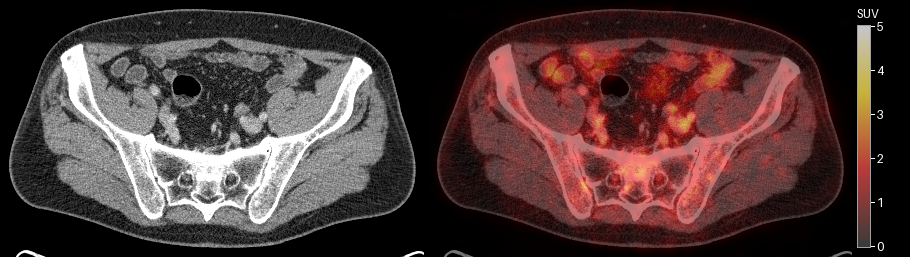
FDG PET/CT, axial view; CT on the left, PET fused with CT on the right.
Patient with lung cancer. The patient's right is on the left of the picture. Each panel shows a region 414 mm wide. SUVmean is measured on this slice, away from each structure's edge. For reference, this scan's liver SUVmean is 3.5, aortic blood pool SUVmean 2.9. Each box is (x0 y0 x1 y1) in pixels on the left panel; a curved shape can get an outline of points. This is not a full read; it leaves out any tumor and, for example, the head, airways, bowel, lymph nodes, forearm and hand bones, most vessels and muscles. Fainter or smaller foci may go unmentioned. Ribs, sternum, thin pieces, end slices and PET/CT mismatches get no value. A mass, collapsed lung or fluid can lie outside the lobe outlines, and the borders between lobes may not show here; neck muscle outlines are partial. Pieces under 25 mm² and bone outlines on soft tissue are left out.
Pelvis.
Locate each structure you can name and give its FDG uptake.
On this slice:
- Left iliac artery: (259 111 267 119)
- Right iliac artery: (149 85 159 95)
- Left iliac vein: (245 117 262 133)
- Right iliac vein: (159 106 171 127)
- Left deep back muscles: (216 208 245 226); SUVmean 1.1
- Right deep back muscles: (168 205 201 222); SUVmean 1.1
- Left gluteus maximus: (276 170 367 222); SUVmean 0.6
- Right gluteus maximus: outline 63,159 82,163 121,183 138,208 139,218 131,218 65,181 55,167; SUVmean 0.6
- Left gluteus medius: outline 373,99 378,99 384,108 384,130 378,153 365,161 319,170 292,184 297,168 311,154 365,122; SUVmean 0.7
- Right gluteus medius: (42 103 124 175); SUVmean 0.7
- Left gluteus minimus: outline 365,82 367,99 361,119 352,129 327,141 320,141 353,113 357,90; SUVmean 0.9
- Right gluteus minimus: outline 60,77 64,80 68,98 93,123 94,127 79,121 65,109 60,99
- Left iliopsoas: (266 65 347 135); SUVmean 0.8
- Right iliopsoas: (91 73 156 132); SUVmean 0.8
- Left ilium: outline 354,57 367,63 370,73 356,88 352,112 336,129 305,148 279,194 275,209 264,221 252,221 249,203 265,176 271,155 269,140 302,133 319,122 333,104; SUVmean 1.4
- Right ilium: outline 80,43 91,92 99,109 123,130 148,139 144,152 151,175 162,194 161,215 156,218 146,216 140,207 117,145 69,96 68,77 60,57; SUVmean 1.4
- Sacrum: (146 140 270 219); SUVmean 1.3